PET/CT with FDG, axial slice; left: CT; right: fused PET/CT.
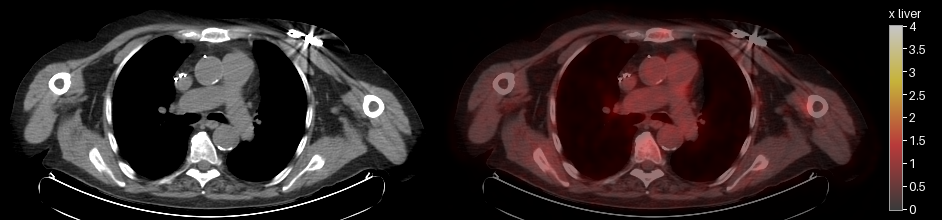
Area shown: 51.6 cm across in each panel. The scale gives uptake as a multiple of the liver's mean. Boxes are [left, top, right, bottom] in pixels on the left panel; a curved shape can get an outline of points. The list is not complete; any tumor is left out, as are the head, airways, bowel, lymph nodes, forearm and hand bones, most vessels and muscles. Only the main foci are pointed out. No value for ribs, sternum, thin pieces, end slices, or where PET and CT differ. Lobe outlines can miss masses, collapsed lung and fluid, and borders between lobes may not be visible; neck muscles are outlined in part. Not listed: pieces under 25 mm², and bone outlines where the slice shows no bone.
The slice passes through the chest.
Left lower lobe, [227, 142, 290, 180], mean uptake 0.2 times the liver's. The right lower lobe is at [124, 125, 191, 177], mean uptake 0.3 times the liver's. Left upper lobe, [252, 42, 305, 157], mean uptake 0.2 times the liver's. Right upper lobe, [114, 37, 191, 153], mean uptake 0.3 times the liver's. Aorta, [195, 56, 222, 84] and [212, 124, 238, 150], mean uptake 0.8 times the liver's. Pulmonary artery [177, 55, 251, 136]: mean uptake 0.8 times the liver's. Left deep back muscles, [207, 179, 233, 193], mean uptake 0.3 times the liver's. Right deep back muscles [172, 177, 198, 192]: mean uptake 0.4 times the liver's. Left humerus, [363, 94, 383, 117], mean uptake 0.5 times the liver's. The right humerus is at [49, 72, 70, 93], mean uptake 0.4 times the liver's. Left scapula: outline 316,154 323,158 322,165 319,168 308,170 301,174 287,188 285,194 284,187 307,166. Right scapula at outline 93,148 96,148 111,172 123,182 122,185 108,173 96,167 90,157. Sternum: [197, 28, 230, 42]. Vertebra [190, 132, 216, 163] and [187, 170, 219, 185]: mean uptake 1.0 times the liver's. Right ribs at [116, 47, 139, 74] and [106, 99, 110, 123] and [109, 134, 116, 152] and [119, 163, 133, 178]. Left ribs at [296, 66, 309, 92] and [306, 108, 311, 126] and [297, 137, 306, 155] and [267, 168, 290, 185].